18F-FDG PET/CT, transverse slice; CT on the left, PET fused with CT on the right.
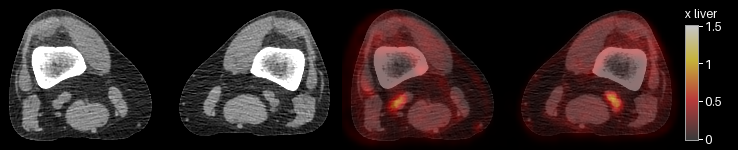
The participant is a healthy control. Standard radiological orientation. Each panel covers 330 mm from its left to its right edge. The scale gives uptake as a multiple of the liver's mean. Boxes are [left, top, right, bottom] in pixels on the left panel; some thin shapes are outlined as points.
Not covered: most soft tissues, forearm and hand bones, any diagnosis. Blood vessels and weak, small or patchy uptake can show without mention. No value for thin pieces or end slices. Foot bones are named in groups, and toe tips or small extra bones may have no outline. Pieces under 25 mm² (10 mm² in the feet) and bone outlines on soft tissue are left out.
The slice passes through the thighs.
[{"structure": "left femur", "location": "[251, 47, 304, 90]", "uptake": "mean uptake 0.1 times the liver's"}, {"structure": "right femur", "location": "[32, 46, 85, 88]", "uptake": "mean uptake 0.2 times the liver's"}]